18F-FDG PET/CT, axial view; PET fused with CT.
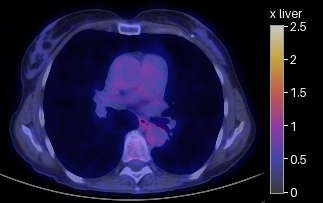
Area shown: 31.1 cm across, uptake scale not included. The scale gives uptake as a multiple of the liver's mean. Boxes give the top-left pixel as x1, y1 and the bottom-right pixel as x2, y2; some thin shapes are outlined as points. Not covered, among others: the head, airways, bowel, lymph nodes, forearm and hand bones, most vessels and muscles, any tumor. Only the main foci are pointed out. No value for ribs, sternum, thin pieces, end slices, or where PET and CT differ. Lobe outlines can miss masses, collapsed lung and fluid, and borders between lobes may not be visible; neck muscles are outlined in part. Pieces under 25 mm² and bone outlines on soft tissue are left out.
The slice passes through the chest.
Outlined structures:
- Left lower lobe: x1=152 y1=112 x2=222 y2=173 and x1=161 y1=121 x2=167 y2=131; mean uptake 0.2 times the liver's
- Right lower lobe: x1=47 y1=110 x2=137 y2=176; mean uptake 0.2 times the liver's
- Right middle lobe: x1=50 y1=73 x2=103 y2=117
- Left upper lobe: x1=131 y1=35 x2=222 y2=117; mean uptake 0.2 times the liver's
- Right upper lobe: outline 86,30 119,33 128,37 135,48 123,50 111,59 105,79 94,79 80,72 70,72 62,76 53,86 49,100 52,107 65,117 47,129 44,95 50,69 67,42 77,33; mean uptake 0.2 times the liver's
- Aorta: x1=111 y1=57 x2=139 y2=86 and x1=147 y1=126 x2=167 y2=146; mean uptake 0.7 times the liver's
- Pulmonary artery: x1=141 y1=55 x2=167 y2=93 and x1=99 y1=100 x2=122 y2=109 and x1=170 y1=122 x2=175 y2=127; mean uptake 0.7 times the liver's
- Left deep back muscles: x1=142 y1=176 x2=172 y2=188; mean uptake 0.3 times the liver's
- Right deep back muscles: x1=105 y1=176 x2=133 y2=189
- Left scapula: x1=225 y1=122 x2=243 y2=147
- Right scapula: x1=22 y1=126 x2=40 y2=150
- Sternum: x1=118 y1=23 x2=140 y2=34
- Vertebra: x1=123 y1=134 x2=148 y2=162 and x1=121 y1=167 x2=151 y2=180
- Right ribs: x1=42 y1=65 x2=49 y2=86 and x1=39 y1=110 x2=43 y2=127 and x1=46 y1=138 x2=53 y2=157 and x1=66 y1=171 x2=83 y2=182
- Left ribs: x1=215 y1=67 x2=223 y2=83 and x1=224 y1=99 x2=227 y2=116 and x1=216 y1=130 x2=222 y2=148 and x1=189 y1=168 x2=204 y2=178